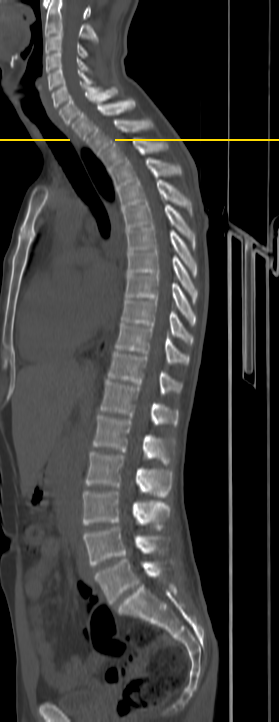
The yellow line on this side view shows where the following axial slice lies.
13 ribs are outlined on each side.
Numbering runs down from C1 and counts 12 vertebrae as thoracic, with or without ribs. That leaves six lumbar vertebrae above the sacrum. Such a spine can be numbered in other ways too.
The line runs through the body of T2.
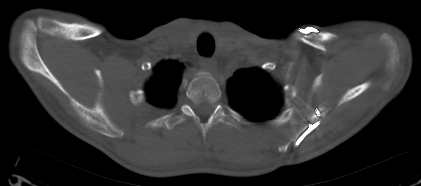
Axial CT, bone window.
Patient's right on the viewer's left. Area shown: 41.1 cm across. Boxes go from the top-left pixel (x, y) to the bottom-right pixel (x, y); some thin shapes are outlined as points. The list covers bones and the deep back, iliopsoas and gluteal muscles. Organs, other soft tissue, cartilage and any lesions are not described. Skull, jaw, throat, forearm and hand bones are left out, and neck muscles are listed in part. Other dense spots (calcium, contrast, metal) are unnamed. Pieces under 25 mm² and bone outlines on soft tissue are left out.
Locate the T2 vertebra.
At (186, 77) to (220, 102).
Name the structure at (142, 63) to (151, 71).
Right 1st rib.
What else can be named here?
Right deep back muscles: (167, 121) to (199, 150)
Left 1st rib: (261, 63) to (274, 70)
Left 2nd rib: (283, 86) to (295, 100)
Left deep back muscles: (208, 123) to (240, 152)
Left 3rd rib: (268, 109) to (292, 125) and (229, 110) to (237, 117)
Part of T3: outline (217, 106) (220, 106) (222, 111) (232, 118) (238, 126) (235, 127) (215, 119) (204, 133) (201, 125) (208, 122) and (166, 116) to (183, 128) and (182, 105) to (196, 118)
Left scapula: (373, 34) to (398, 75) and outline (319, 106) (328, 110) (328, 116) (296, 146) (291, 143) (285, 150) (281, 150) (281, 144) (307, 124) (309, 115) and outline (367, 81) (375, 83) (347, 102) (337, 104) (348, 89) and (312, 76) to (322, 90)
Right clavicle: (38, 18) to (101, 40)
Left clavicle: (298, 27) to (345, 51)
Part of T1: (196, 70) to (208, 74)
Right scapula: outline (27, 20) (37, 24) (34, 42) (41, 59) (77, 100) (87, 104) (94, 102) (100, 88) (94, 70) (101, 73) (104, 107) (121, 129) (121, 135) (114, 137) (87, 125) (53, 83) (22, 63) (19, 37)
Right 3rd rib: (149, 116) to (172, 126)
Right 2nd rib: (130, 90) to (145, 104)